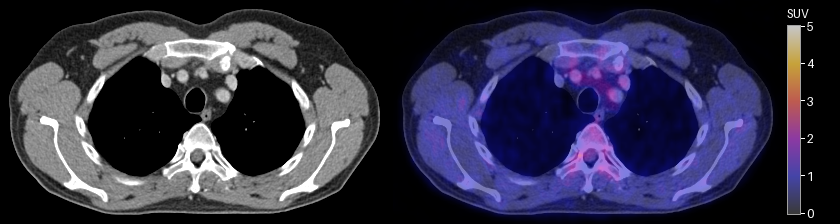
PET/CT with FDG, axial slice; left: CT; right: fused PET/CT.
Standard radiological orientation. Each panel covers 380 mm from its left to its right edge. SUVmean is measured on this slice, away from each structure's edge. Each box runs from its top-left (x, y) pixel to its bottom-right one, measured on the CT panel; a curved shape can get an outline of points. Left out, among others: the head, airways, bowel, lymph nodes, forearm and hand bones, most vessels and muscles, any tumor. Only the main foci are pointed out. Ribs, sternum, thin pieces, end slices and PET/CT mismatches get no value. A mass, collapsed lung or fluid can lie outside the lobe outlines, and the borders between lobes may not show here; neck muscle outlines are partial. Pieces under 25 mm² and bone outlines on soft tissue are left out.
Chest.
Outlined structures:
Left upper lobe: (212, 67) to (303, 174); SUVmean 0.5
Right upper lobe: (89, 59) to (198, 174); SUVmean 0.5
Left deep back muscles: (201, 173) to (228, 192); SUVmean 1.0
Right deep back muscles: (159, 172) to (191, 194); SUVmean 1.1
Left clavicle: (219, 55) to (230, 70)
Left scapula: outline (346, 119) (349, 121) (348, 125) (335, 132) (334, 144) (314, 177) (317, 187) (296, 191) (280, 199) (283, 192) (298, 186) (315, 171) (330, 147) (332, 124)
Right scapula: outline (44, 116) (54, 119) (58, 124) (57, 145) (68, 166) (82, 181) (102, 189) (107, 195) (106, 200) (87, 188) (70, 188) (64, 184) (70, 174) (56, 149) (54, 129) (41, 122)
Sternum: (165, 39) to (230, 59)
Vertebrae (parts of two levels): (184, 124) to (214, 149) and outline (189, 149) (189, 160) (195, 169) (201, 168) (209, 153) (212, 161) (222, 167) (229, 177) (221, 178) (209, 168) (194, 172) (181, 169) (167, 177) (164, 172) (176, 162) (182, 161) and (192, 175) to (198, 191); SUVmean 1.8
Right ribs: (87, 76) to (103, 101) and (76, 116) to (85, 135) and (82, 142) to (100, 165) and (171, 145) to (183, 162) and (124, 181) to (137, 183)
Left ribs: (252, 58) to (262, 66) and (292, 81) to (308, 108) and (304, 126) to (314, 145) and (213, 147) to (238, 176) and (280, 153) to (300, 174)